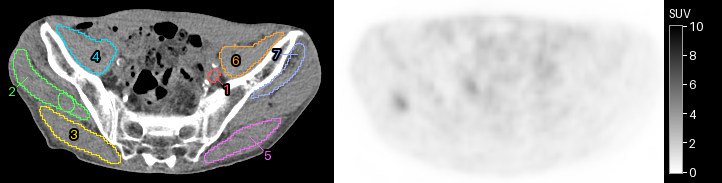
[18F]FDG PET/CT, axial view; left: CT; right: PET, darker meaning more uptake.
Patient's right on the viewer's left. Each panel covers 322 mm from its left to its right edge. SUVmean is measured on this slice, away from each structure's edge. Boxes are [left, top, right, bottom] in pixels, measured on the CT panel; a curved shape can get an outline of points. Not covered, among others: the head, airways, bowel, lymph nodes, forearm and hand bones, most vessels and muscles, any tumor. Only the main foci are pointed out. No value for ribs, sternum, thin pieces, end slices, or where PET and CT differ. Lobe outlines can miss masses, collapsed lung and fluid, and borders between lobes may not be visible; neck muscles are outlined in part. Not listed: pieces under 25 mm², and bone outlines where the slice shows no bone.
Pelvis.
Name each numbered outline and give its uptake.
1: left iliac vein
2: right gluteus medius, SUVmean 0.8
3: right gluteus maximus, SUVmean 0.8
4: right iliopsoas, SUVmean 1.0
5: left gluteus maximus, SUVmean 0.7
6: left iliopsoas, SUVmean 1.1
7: left gluteus minimus, SUVmean 0.7
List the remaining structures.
Left iliac artery: [211, 59, 218, 68]
Right iliac artery: [116, 58, 123, 63]
Right iliac vein: [113, 64, 121, 74]
Left gluteus medius: outline 307,56 312,58 315,66 315,82 300,102 278,114 236,122 256,99 290,83 301,71 302,61; SUVmean 0.7
Right gluteus minimus: outline 33,33 41,41 47,62 72,84 75,91 57,85 37,68 30,52; SUVmean 0.9
Left ilium: outline 294,30 301,34 293,41 280,71 247,96 218,137 207,145 204,121 217,93 228,81 257,66 274,44; SUVmean 1.1
Right ilium: outline 45,23 63,41 73,60 100,79 109,95 113,128 107,137 97,126 76,86 48,60 47,46 40,35 40,27; SUVmean 1.3
Sacrum: [110, 93, 215, 166]; SUVmean 0.9